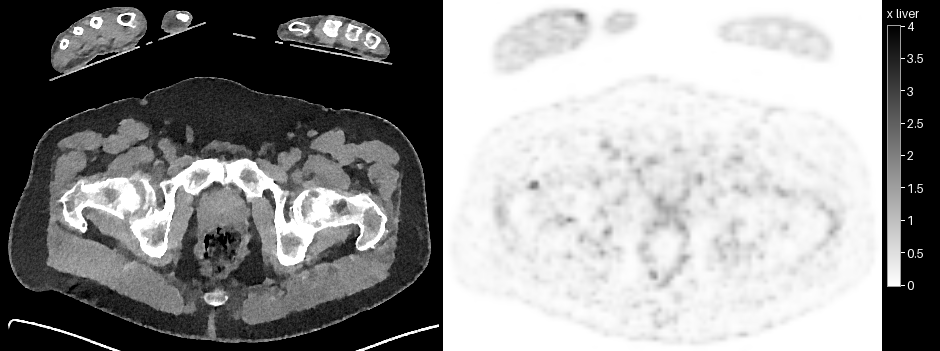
[18F]FDG PET/CT, axial view; left: CT; right: PET, darker meaning more uptake.
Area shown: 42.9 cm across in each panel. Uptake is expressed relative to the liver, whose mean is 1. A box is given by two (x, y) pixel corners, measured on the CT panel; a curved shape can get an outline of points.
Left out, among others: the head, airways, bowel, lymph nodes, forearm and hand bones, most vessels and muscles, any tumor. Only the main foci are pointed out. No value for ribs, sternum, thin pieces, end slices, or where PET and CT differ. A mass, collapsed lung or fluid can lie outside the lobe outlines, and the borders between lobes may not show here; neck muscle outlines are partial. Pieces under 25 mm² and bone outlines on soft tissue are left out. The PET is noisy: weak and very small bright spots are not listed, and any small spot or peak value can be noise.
The slice passes through the pelvis.
| Structure | Location | Uptake |
|---|---|---|
| left femoral artery | (292, 149)-(300, 158) | - |
| right femoral artery | (160, 139)-(168, 149) | - |
| left femoral vein | (278, 153)-(293, 169) | - |
| right femoral vein | (164, 145)-(176, 158) | - |
| left gluteus maximus | (240, 245)-(391, 321) | mean uptake 0.2 times the liver's |
| right gluteus maximus | (50, 230)-(191, 312) | mean uptake 0.2 times the liver's |
| left iliopsoas | (304, 156)-(350, 189) | mean uptake 0.3 times the liver's |
| right iliopsoas | (115, 145)-(154, 169) | mean uptake 0.2 times the liver's |
| left acetabulum, ischium and pubic bone | outline (239, 158) (255, 161) (278, 190) (286, 194) (281, 209) (285, 220) (301, 221) (314, 229) (303, 262) (295, 265) (279, 262) (275, 191) (265, 188) (261, 196) (247, 196) (225, 180) (225, 164) | mean uptake 0.6 times the liver's |
| right acetabulum, ischium and pubic bone | outline (201, 158) (221, 161) (223, 176) (195, 194) (178, 188) (172, 195) (174, 208) (166, 234) (165, 253) (158, 259) (142, 253) (130, 226) (133, 221) (141, 220) (153, 211) (160, 212) (166, 205) (161, 183) (172, 180) | mean uptake 0.5 times the liver's |
| coccyx or lowest sacrum | (205, 290)-(223, 303) | - |
| left femur | (293, 188)-(387, 249) | mean uptake 0.2 times the liver's |
| right femur | (61, 175)-(154, 231) | mean uptake 0.3 times the liver's |